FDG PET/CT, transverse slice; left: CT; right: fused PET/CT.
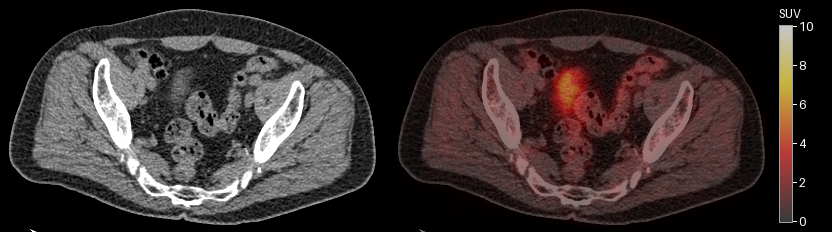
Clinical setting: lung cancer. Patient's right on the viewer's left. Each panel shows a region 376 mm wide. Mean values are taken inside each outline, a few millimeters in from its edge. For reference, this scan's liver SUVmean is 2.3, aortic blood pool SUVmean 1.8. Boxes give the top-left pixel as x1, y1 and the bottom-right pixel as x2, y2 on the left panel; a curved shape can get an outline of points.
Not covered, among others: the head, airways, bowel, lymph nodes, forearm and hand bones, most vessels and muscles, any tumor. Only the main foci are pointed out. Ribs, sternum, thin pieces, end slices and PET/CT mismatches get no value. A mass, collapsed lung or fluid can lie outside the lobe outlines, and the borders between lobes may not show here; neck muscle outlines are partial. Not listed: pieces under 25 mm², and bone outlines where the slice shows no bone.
The slice passes through the pelvis.
Anatomy and uptake:
- Urinary bladder: x1=173 y1=81 x2=182 y2=91
- Left external iliac artery: x1=250 y1=74 x2=261 y2=84
- Right external iliac artery: x1=138 y1=59 x2=148 y2=72
- Left external iliac vein: x1=244 y1=91 x2=252 y2=106
- Right iliac vein: x1=145 y1=73 x2=155 y2=89
- Left gluteus maximus: outline 339,160 340,172 326,183 270,196 246,206 233,204 236,197 276,174; SUVmean 0.7
- Right gluteus maximus: outline 42,130 62,142 80,145 103,157 135,180 144,193 143,201 133,201 87,176 42,163 36,155 36,144; SUVmean 0.7
- Left gluteus medius: x1=272 y1=91 x2=349 y2=167; SUVmean 0.8
- Right gluteus medius: x1=42 y1=65 x2=107 y2=150; SUVmean 1.0
- Left gluteus minimus: outline 316,87 326,88 328,96 315,126 288,149 281,149 282,142 306,115 310,93; SUVmean 1.0
- Right gluteus minimus: x1=72 y1=60 x2=106 y2=133; SUVmean 0.9
- Left iliopsoas: x1=253 y1=65 x2=312 y2=116; SUVmean 0.9
- Right iliopsoas: x1=91 y1=47 x2=143 y2=104; SUVmean 1.0
- Left ilium: x1=255 y1=80 x2=303 y2=161 and x1=242 y1=171 x2=251 y2=186; SUVmean 1.1
- Right ilium: x1=93 y1=59 x2=131 y2=149 and x1=128 y1=157 x2=138 y2=172; SUVmean 1.1
- Sacrum: outline 142,168 165,187 181,185 217,191 237,180 237,192 228,199 204,198 198,204 175,204 168,195 150,195 141,186 138,179; SUVmean 0.8
On PET there is increased uptake at x1=168 y1=72 x2=190 y2=108, in or next to the urinary bladder (peak SUV 5.4 in this picture).